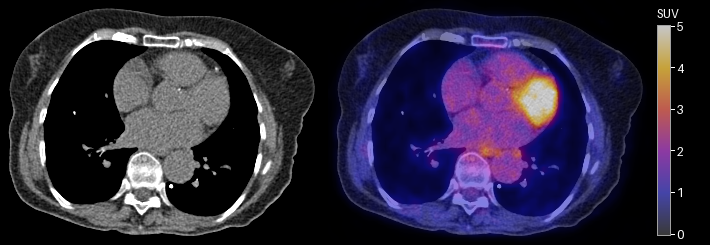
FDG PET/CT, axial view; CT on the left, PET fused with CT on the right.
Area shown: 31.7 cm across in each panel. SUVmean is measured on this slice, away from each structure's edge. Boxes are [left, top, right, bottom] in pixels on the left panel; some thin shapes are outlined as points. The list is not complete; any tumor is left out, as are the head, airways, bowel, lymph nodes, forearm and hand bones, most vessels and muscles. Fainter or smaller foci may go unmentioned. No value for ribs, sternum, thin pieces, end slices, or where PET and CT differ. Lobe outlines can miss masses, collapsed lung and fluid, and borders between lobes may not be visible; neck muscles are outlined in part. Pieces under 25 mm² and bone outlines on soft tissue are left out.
The slice passes through the chest.
[{"structure": "left lower lobe", "location": "[166, 140, 257, 214]", "uptake": "SUVmean 0.8"}, {"structure": "right lower lobe", "location": "[44, 121, 135, 204]", "uptake": "SUVmean 0.7"}, {"structure": "right middle lobe", "location": "[44, 40, 145, 127]", "uptake": "SUVmean 0.5"}, {"structure": "left upper lobe", "location": "[202, 49, 258, 148]", "uptake": "SUVmean 0.6"}, {"structure": "myocardium", "location": "[184, 75, 229, 124]", "uptake": "SUVmean 4.4"}, {"structure": "left atrium", "location": "[126, 109, 198, 148]", "uptake": "SUVmean 1.9"}, {"structure": "right atrium", "location": "[113, 63, 151, 111]", "uptake": "SUVmean 1.9"}, {"structure": "left ventricle", "location": "[179, 94, 198, 116]"}, {"structure": "right ventricle", "location": "[155, 52, 208, 85]", "uptake": "SUVmean 2.0"}, {"structure": "aorta", "location": "[164, 151, 194, 184] and [152, 83, 177, 110]", "uptake": "SUVmean 2.0"}, {"structure": "left deep back muscles", "location": "[146, 211, 189, 227]", "uptake": "SUVmean 1.0"}, {"structure": "right deep back muscles", "location": "[98, 208, 135, 224]", "uptake": "SUVmean 0.9"}, {"structure": "left scapula", "location": "[264, 163, 269, 172]"}, {"structure": "sternum", "location": "[142, 34, 178, 47]"}, {"structure": "vertebrae (parts of two levels)", "location": "[129, 152, 161, 176] and [130, 183, 158, 188] and [124, 197, 160, 213]", "uptake": "SUVmean 1.9"}, {"structure": "right ribs", "location": "[72, 34, 97, 54] and [49, 80, 57, 94] and [39, 109, 46, 122] and [39, 141, 44, 165] and [116, 179, 127, 196] and [52, 189, 72, 208]"}, {"structure": "left ribs", "location": "[229, 53, 241, 68] and [255, 95, 262, 111] and [259, 125, 265, 139] and [253, 154, 260, 174] and [160, 185, 167, 202] and [216, 195, 243, 221]"}]